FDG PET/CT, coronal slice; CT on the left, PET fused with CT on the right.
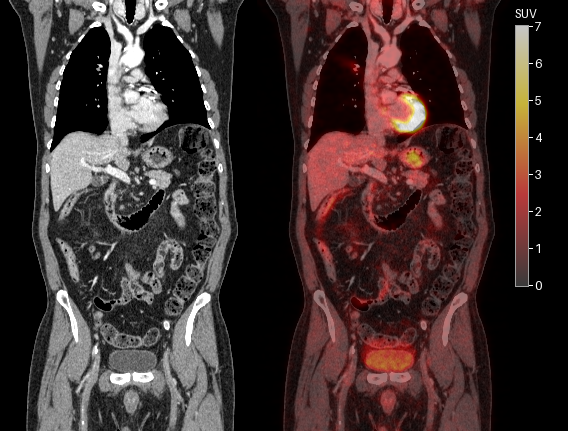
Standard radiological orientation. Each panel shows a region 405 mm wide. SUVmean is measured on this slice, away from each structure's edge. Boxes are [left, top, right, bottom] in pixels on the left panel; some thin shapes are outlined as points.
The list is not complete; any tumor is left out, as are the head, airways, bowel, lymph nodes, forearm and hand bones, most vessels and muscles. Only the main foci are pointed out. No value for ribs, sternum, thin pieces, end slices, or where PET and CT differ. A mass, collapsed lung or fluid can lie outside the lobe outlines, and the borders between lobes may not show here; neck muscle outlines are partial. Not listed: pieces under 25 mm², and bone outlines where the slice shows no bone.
The plane lies in the middle of the trunk.
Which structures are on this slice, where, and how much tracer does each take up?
| Structure | Location | Uptake |
|---|---|---|
| bladder | [109, 350, 155, 371] | SUV up to 3.9 here |
| gallbladder | [91, 177, 103, 185] | - |
| liver | [49, 131, 129, 210] | mean SUV 2.0 |
| lower lobe of the left lung | [176, 117, 209, 127] and outline 163,123 174,123 165,126 146,139 141,139 140,136 142,134 147,134 155,131 | - |
| lower lobe of the right lung | [50, 117, 106, 149] | mean SUV 0.3, well below the liver |
| middle lobe of the right lung | [56, 88, 106, 122] | mean SUV 0.4, well below the liver |
| upper lobe of the left lung | [144, 24, 205, 122] | mean SUV 0.3, well below the liver |
| upper lobe of the right lung | [60, 27, 109, 92] | mean SUV 0.4, well below the liver |
| pancreas | [146, 170, 171, 187] | mean SUV 1.8, similar to the liver |
| stomach with its contents | [141, 146, 172, 167] | mean SUV 3.3, above the liver |
| left lobe of the thyroid | [135, 0, 144, 18] | mean SUV 1.9, similar to the liver |
| right lobe of the thyroid | [113, 0, 124, 15] | mean SUV 1.9, similar to the liver |
| heart muscle | outline 152,96 156,96 165,104 167,117 154,130 143,131 138,128 138,123 153,123 159,114 156,104 152,101 | above the display maximum of SUV 7 |
| left atrium | [127, 94, 150, 120] | mean SUV 1.9, similar to the liver |
| right atrium | [107, 95, 131, 130] | mean SUV 1.5, below the liver |
| left ventricle | [140, 100, 158, 123] | mean SUV 3.2, above the liver |
| aorta | [121, 48, 143, 67] and [124, 91, 137, 100] | mean SUV 1.7, similar to the liver |
| left iliac artery | [163, 320, 168, 328] | - |
| left external iliac or femoral artery | [166, 347, 168, 351] | - |
| right external iliac or femoral artery | [93, 342, 97, 354] | - |
| left external iliac or femoral vein | [162, 350, 169, 379] | - |
| right external iliac or femoral vein | [90, 350, 100, 381] | mean SUV 1.1, below the liver |
| IVC | [110, 125, 127, 145] | mean SUV 1.5, below the liver |
| portal or splenic vein | outline 83,163 91,166 109,165 118,168 125,172 128,182 102,170 94,172 89,167 82,165 and [149, 179, 155, 184] | mean SUV 1.4, below the liver |
| pulmonary artery | [121, 68, 141, 81] | mean SUV 1.7, similar to the liver |
| left gluteus medius | [199, 308, 214, 349] | mean SUV 1.0 |
| right gluteus medius | [50, 317, 61, 341] | - |
| left gluteus minimus | [193, 313, 203, 347] | mean SUV 0.7 |
| right gluteus minimus | [60, 307, 69, 342] | mean SUV 0.9 |
| left iliopsoas muscle | [171, 303, 196, 387] | mean SUV 0.9 |
| right iliopsoas muscle | [67, 305, 92, 381] | mean SUV 0.9 |
| left iliac bone | outline 202,292 209,293 209,300 199,307 193,315 190,341 187,346 185,343 185,330 187,329 194,302 | mean SUV 1.0 |
| left pubic bone near the pubic tubercle | [132, 371, 153, 381] | mean SUV 1.1 |
| right iliac bone | outline 60,288 65,290 69,306 75,318 75,341 69,314 56,297 | mean SUV 0.7 |
| right pubic bone near the pubic tubercle | [109, 372, 129, 383] | mean SUV 1.1 |
| left clavicle | [155, 0, 166, 9] | - |
| right clavicle | [93, 1, 104, 11] | - |
| right ribs | [90, 21, 99, 26] and [79, 34, 83, 40] and [66, 51, 70, 58] and [60, 64, 64, 73] and [56, 80, 59, 88] and [54, 96, 57, 105] and [51, 115, 55, 126] and [48, 138, 51, 148] and [46, 163, 48, 171] | - |
| left ribs | [162, 20, 172, 27] and [177, 35, 181, 41] and [189, 49, 193, 57] and [196, 66, 200, 75] and [201, 84, 205, 92] and [204, 100, 209, 108] and [208, 118, 212, 127] and [213, 138, 217, 147] and [218, 163, 221, 170] | - |